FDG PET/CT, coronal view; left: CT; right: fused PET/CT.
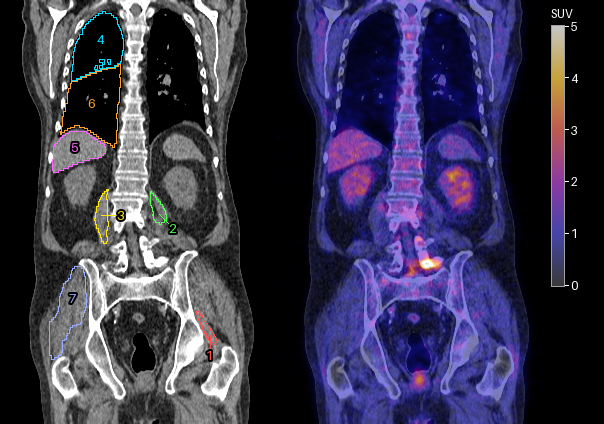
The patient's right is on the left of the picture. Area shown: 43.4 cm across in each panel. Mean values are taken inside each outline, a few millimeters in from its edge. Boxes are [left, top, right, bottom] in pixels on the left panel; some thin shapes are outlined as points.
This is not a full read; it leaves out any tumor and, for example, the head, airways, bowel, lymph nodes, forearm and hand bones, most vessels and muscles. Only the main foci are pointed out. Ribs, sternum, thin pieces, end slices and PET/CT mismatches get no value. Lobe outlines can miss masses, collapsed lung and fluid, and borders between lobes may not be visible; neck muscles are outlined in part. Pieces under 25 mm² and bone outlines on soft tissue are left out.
The plane lies in the back part of the trunk.
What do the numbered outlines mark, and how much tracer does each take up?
1: left gluteus minimus, SUVmean 1.0
2: left psoas, SUVmean 1.1
3: right psoas, SUVmean 1.1
4: right upper lobe, SUVmean 0.3, well below the liver
5: liver, SUVmean 1.9
6: right lower lobe, SUVmean 0.5, well below the liver
7: right gluteus medius, SUVmean 0.8
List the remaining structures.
Left kidney: [163, 167, 196, 209]; SUVmean 2.4, above the liver
Right kidney: [63, 165, 95, 205]; SUVmean 2.2, above the liver
Left lower lobe: [146, 53, 203, 142]; SUVmean 0.6, well below the liver
Left upper lobe: [148, 9, 198, 83]; SUVmean 0.5, well below the liver
Spleen: [162, 133, 203, 160]; SUVmean 1.3, below the liver
Pulmonary artery: [165, 75, 167, 80]
Right gluteus maximus: [43, 313, 48, 339]
Left gluteus medius: [190, 259, 236, 344]; SUVmean 0.9
Right gluteus minimus: [73, 345, 78, 352]
Left ilium, acetabulum and ischium: outline 187,250 197,251 197,254 192,257 186,266 186,286 188,287 192,314 202,332 203,340 196,352 193,353 191,361 183,365 172,379 172,389 174,391 166,393 165,381 175,363 175,345 181,324 181,317 178,311 173,309 175,263 181,253; SUVmean 1.1
Right ilium, acetabulum and ischium: outline 81,259 90,259 97,266 98,284 102,293 104,310 98,327 107,349 111,370 125,390 122,399 114,397 114,390 104,382 99,371 89,361 85,352 84,345 89,333 90,289 88,276 84,268 79,264; SUVmean 1.0
Sacrum: [99, 266, 174, 312]; SUVmean 1.2
Left femur: [201, 345, 238, 400] and [193, 343, 202, 354]; SUVmean 0.6
Right femur: [51, 356, 78, 399]; SUVmean 0.5
Left scapula: outline 195,0 200,0 206,8 216,9 215,27 217,39 217,57 214,68 218,84 218,97 216,100 214,98 217,87 214,74 214,62 216,53 215,32 208,17 203,14 197,7 195,7; SUVmean 0.8
Right scapula: outline 49,8 66,9 66,12 56,23 51,38 50,82 53,92 52,97 49,93 49,43 54,23 and [70, 2, 71, 7]; SUVmean 0.7
Vertebrae (parts of 16 levels): [112, 0, 155, 7] and [124, 8, 145, 25] and [126, 28, 144, 40] and [126, 43, 142, 55] and [126, 56, 141, 68] and [129, 71, 139, 83] and [126, 86, 140, 98] and [123, 99, 141, 115] and [120, 118, 144, 132] and [118, 137, 145, 153] and [115, 156, 146, 173] and [114, 176, 146, 196] and [110, 199, 142, 215] and [114, 216, 144, 232] and [140, 236, 158, 249] and [112, 240, 125, 252] and [143, 250, 167, 267] and [102, 253, 127, 271]; SUVmean 1.5 away from the focus
Right ribs: [98, 0, 105, 5] and [120, 9, 124, 18] and [74, 21, 83, 33] and [67, 39, 72, 50] and [65, 53, 69, 63] and [63, 66, 67, 76] and [62, 83, 66, 91] and [61, 98, 64, 108] and [55, 122, 59, 130] and [48, 152, 51, 162] and [46, 188, 48, 196]
Left ribs: [146, 8, 153, 16] and [184, 13, 193, 27] and [195, 36, 200, 44] and [197, 51, 201, 61] and [200, 68, 205, 78] and [202, 84, 207, 93] and [204, 103, 207, 113] and [206, 126, 211, 136] and [214, 156, 217, 166] and [219, 191, 221, 198]
There is a focus of increased uptake in the spine (peak above SUV 5, the top of the scale), at [146, 259, 158, 267].